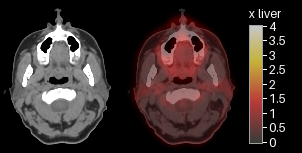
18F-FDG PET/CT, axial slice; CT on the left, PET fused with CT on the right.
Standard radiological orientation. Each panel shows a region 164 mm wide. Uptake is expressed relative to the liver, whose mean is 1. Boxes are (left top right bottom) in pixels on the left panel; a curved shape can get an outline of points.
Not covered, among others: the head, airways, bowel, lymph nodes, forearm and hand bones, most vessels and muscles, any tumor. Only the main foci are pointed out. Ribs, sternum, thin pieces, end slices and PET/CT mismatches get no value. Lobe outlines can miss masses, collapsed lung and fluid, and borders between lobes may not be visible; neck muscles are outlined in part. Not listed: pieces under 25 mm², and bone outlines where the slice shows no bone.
Level of the upper cervical spine.
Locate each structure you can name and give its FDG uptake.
The cervical vertebrae (parts of two levels) are at (47 89 70 102) and (43 91 45 99), mean uptake 0.5 times the liver's.